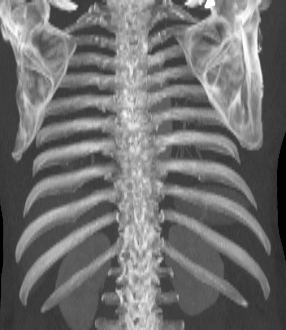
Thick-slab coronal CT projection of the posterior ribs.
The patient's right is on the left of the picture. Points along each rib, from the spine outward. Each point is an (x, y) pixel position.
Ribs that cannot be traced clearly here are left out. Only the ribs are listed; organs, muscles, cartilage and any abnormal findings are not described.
Right rib 1: (101, 12)
Right rib 2: (102, 21)
Right rib 3: (103, 41) (82, 39)
Right rib 4: (103, 61) (82, 59)
Right rib 5: (102, 82) (82, 79) (62, 84)
Right rib 6: (103, 103) (82, 102) (61, 105)
Right rib 7: (104, 124) (83, 124) (63, 129)
Right rib 8: (106, 144) (85, 147) (65, 155)
Right rib 9: (107, 170) (86, 174) (66, 181)
Right rib 10: (108, 194) (88, 203) (68, 213)
Right rib 11: (109, 218) (89, 229) (69, 243)
Right rib 12: (110, 251) (89, 270) (68, 285)
Left rib 1: (179, 8)
Left rib 3: (161, 36)
Left rib 4: (161, 56) (181, 51)
Left rib 5: (161, 75) (182, 72)
Left rib 6: (161, 93) (182, 90) (202, 94)
Left rib 7: (162, 115) (183, 113) (203, 115)
Left rib 8: (164, 140) (185, 137) (206, 140)
Left rib 9: (166, 166) (186, 165) (207, 170)
Left rib 10: (166, 189) (187, 194) (208, 201)
Left rib 11: (168, 215) (189, 222) (210, 237)
Left rib 12: (169, 249) (189, 265) (210, 278)